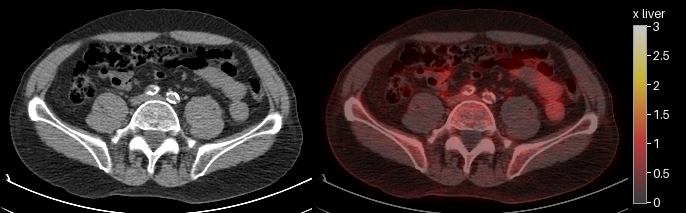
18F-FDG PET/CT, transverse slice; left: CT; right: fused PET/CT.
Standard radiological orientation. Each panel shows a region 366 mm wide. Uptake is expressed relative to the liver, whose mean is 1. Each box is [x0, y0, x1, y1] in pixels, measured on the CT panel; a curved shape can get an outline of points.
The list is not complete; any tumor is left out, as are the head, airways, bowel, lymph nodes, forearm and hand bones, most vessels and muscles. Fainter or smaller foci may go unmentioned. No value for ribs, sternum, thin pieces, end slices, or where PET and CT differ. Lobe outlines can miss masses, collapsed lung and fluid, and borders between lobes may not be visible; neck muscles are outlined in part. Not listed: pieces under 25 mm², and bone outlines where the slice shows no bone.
Level of the iliac crests.
The left common iliac artery is at [166, 92, 179, 103]. The right common iliac artery is at [146, 85, 158, 94]. The left iliac vein is at [146, 95, 162, 99]. Right iliac vein: [130, 94, 145, 105]. Left deep back muscles [157, 157, 188, 185]: mean uptake 0.3 times the liver's. The right deep back muscles are at [114, 148, 145, 183], mean uptake 0.3 times the liver's. Left gluteus medius [210, 135, 272, 171]: mean uptake 0.2 times the liver's. Right gluteus medius, outline 37,123 52,127 76,141 90,154 93,162 86,163 49,145 35,130, mean uptake 0.3 times the liver's. The left psoas is at [184, 98, 220, 137], mean uptake 0.2 times the liver's. The left iliacus is at [219, 130, 245, 141]. Right psoas, [88, 94, 127, 130], mean uptake 0.2 times the liver's. Left ilium outline 271,114 280,116 280,127 275,133 255,136 236,145 219,155 202,175 192,178 191,171 201,147 239,138 256,128: mean uptake 0.5 times the liver's. Right ilium, outline 35,97 63,125 101,141 109,156 110,170 107,172 101,168 88,149 76,139 47,122 32,119 28,107, mean uptake 0.5 times the liver's. Sacrum at [112, 137, 117, 142] and [189, 142, 193, 146]. Vertebra, [119, 101, 179, 134] and outline 137,139 141,139 153,153 166,141 171,142 174,151 162,153 156,159 150,172 147,155 142,150 133,148, mean uptake 0.6 times the liver's.